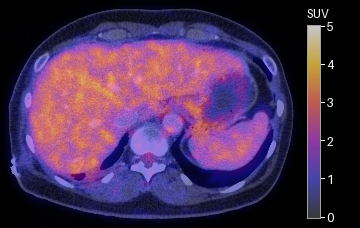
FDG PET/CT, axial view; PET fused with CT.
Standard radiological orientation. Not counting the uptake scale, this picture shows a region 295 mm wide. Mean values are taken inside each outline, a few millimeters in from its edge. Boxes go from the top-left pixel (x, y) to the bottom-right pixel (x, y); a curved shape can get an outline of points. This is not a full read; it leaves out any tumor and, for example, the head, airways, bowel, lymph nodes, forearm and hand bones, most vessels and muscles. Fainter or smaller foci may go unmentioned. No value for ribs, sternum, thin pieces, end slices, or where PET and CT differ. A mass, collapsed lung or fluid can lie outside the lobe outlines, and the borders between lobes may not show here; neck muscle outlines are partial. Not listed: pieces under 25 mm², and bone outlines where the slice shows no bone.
Lower chest and upper abdomen.
Anatomy and uptake:
- Liver: (28, 39) to (245, 173); mean SUV 2.7
- Lower lobe of the left lung: outline (271, 131) (272, 140) (261, 161) (244, 178) (224, 186) (202, 186) (191, 180) (173, 152) (173, 144) (178, 141) (179, 153) (194, 168) (235, 171) (256, 158) and (257, 61) to (270, 76)
- Lower lobe of the right lung: (102, 137) to (127, 167) and (76, 174) to (82, 178)
- Spleen: (188, 111) to (269, 169); mean SUV 2.2
- Stomach with its contents: (174, 67) to (258, 136); mean SUV 1.7
- Aorta: (162, 113) to (182, 132); mean SUV 1.6
- IVC: (114, 108) to (138, 130); mean SUV 1.6
- Left paraspinal muscles: (153, 173) to (201, 203); mean SUV 0.8
- Right paraspinal muscles: (94, 173) to (142, 198); mean SUV 0.9
- Vertebra: (131, 137) to (165, 155) and (131, 162) to (164, 181)
- Right ribs: (34, 53) to (48, 70) and (25, 93) to (30, 106) and (26, 134) to (33, 152) and (102, 174) to (112, 181) and (54, 176) to (71, 186)
- Left ribs: (263, 56) to (276, 73) and (277, 101) to (282, 115) and (268, 141) to (275, 156) and (181, 174) to (192, 184) and (222, 181) to (244, 192)